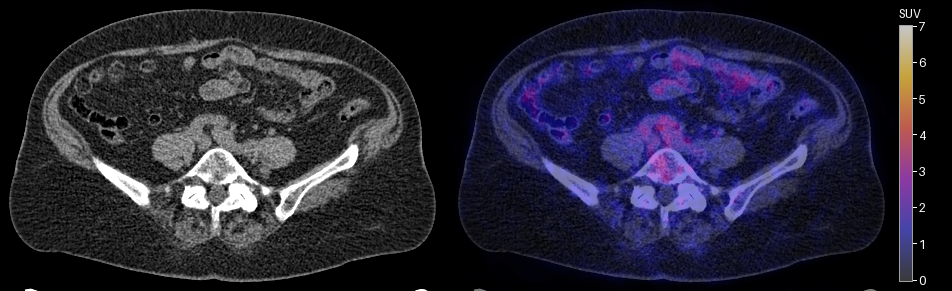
PET/CT with FDG, axial slice; CT on the left, PET fused with CT on the right.
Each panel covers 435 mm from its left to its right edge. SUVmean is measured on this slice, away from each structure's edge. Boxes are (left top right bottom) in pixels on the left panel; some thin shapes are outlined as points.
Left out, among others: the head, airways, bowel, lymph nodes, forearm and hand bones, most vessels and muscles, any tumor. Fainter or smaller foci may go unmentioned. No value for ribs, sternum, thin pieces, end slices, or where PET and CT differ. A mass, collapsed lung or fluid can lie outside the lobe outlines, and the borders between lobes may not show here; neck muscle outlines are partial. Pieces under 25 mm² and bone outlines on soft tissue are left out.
Level of the iliac crests.
[{"structure": "left common iliac artery", "location": "(226 132 257 152)"}, {"structure": "right iliac artery", "location": "(189 113 227 139)", "uptake": "SUVmean 2.3"}, {"structure": "left common iliac vein", "location": "(212 127 229 147)"}, {"structure": "right common iliac vein", "location": "(197 136 210 151)"}, {"structure": "left deep back muscles", "location": "(225 215 273 246)", "uptake": "SUVmean 0.9"}, {"structure": "right deep back muscles", "location": "(154 201 208 243)", "uptake": "SUVmean 0.9"}, {"structure": "left gluteus medius", "location": "(300 172 355 211)", "uptake": "SUVmean 0.6"}, {"structure": "left psoas", "location": "(252 136 293 168)", "uptake": "SUVmean 1.0"}, {"structure": "right psoas", "location": "(154 133 193 166)", "uptake": "SUVmean 1.2"}, {"structure": "left ilium", "location": "outline 351,144 358,146 355,163 309,188 293,212 282,222 279,220 275,209 282,200 280,192 335,161", "uptake": "SUVmean 1.2"}, {"structure": "right ilium", "location": "outline 92,156 144,184 148,189 148,205 138,205 127,192 109,180 95,166", "uptake": "SUVmean 1.1"}, {"structure": "sacrum", "location": "(262 186 271 194)"}, {"structure": "vertebra", "location": "(187 149 255 183) and (186 193 207 208) and outline 233,194 239,195 247,207 221,209 218,212 218,219 215,221 212,217 212,208 220,206", "uptake": "SUVmean 2.1"}]